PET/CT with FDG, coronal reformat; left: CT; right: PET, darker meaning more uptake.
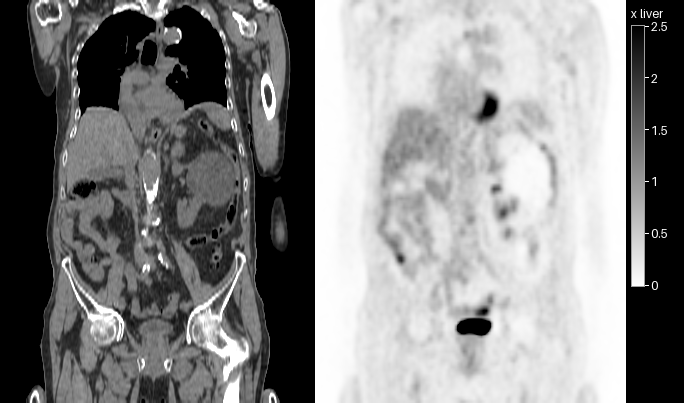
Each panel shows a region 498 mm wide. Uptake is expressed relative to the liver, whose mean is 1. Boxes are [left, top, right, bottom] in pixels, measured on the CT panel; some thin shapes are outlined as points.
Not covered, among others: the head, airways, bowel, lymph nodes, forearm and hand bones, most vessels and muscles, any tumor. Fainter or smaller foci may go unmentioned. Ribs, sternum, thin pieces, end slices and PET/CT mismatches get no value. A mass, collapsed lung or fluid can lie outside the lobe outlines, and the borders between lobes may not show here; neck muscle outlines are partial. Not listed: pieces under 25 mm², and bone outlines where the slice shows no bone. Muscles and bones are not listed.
The plane lies in the middle of the trunk.
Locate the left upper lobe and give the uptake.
At [165, 6, 226, 102]; mean uptake 0.2 times the liver's.
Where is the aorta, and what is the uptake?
At [141, 147, 159, 196] and [165, 28, 180, 43]; mean uptake 0.7 times the liver's.
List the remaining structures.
Gallbladder: [86, 169, 104, 180]; mean uptake 0.5 times the liver's
Right middle lobe: [80, 84, 119, 111]; mean uptake 0.3 times the liver's
Left lower lobe: [185, 91, 226, 108]
Left atrium: [137, 84, 170, 115]; mean uptake 0.8 times the liver's
Spleen: [199, 103, 228, 127] and [171, 125, 175, 133]; mean uptake 0.7 times the liver's
Right upper lobe: [78, 9, 154, 96]; mean uptake 0.2 times the liver's
Pancreas: [171, 141, 184, 161]
Liver: [67, 106, 134, 190]; here 1.0 times the whole liver's mean
Inferior vena cava: [124, 147, 137, 218] and [131, 122, 145, 140]; mean uptake 0.7 times the liver's
Right iliac artery: [113, 284, 123, 308] and [140, 262, 149, 277]
Myocardium: [160, 100, 182, 121]; peak over 2.5 x liver, where the scale ends
Right iliac vein: [118, 297, 124, 311] and [136, 259, 143, 265]
Left iliac vein: [180, 303, 189, 311] and [149, 259, 154, 268]
Pulmonary artery: [132, 72, 148, 83] and [158, 59, 176, 68]; mean uptake 0.7 times the liver's
Stomach: [176, 125, 186, 136]
Left kidney: [177, 194, 201, 227] and [171, 162, 187, 177]; mean uptake 1.0 times the liver's
Left adrenal gland: [162, 153, 170, 168]
Right atrium: [119, 97, 145, 124]; mean uptake 0.7 times the liver's
Left ventricle: [163, 103, 172, 115]
Urinary bladder: [139, 319, 172, 336]; peak over 2.5 x liver, where the scale ends
Left iliac artery: [158, 250, 172, 268] and [188, 300, 191, 305]
Portal and splenic vein: [112, 162, 114, 165]
There is increased uptake outside the named organs at [164, 309, 172, 315] and [84, 256, 86, 261] (highest among them: peak over 2.5 x liver, where the scale ends).